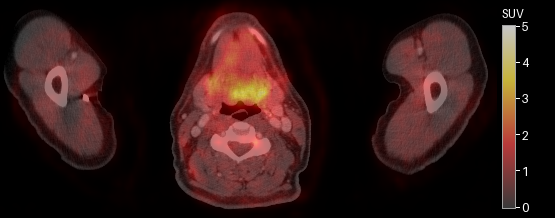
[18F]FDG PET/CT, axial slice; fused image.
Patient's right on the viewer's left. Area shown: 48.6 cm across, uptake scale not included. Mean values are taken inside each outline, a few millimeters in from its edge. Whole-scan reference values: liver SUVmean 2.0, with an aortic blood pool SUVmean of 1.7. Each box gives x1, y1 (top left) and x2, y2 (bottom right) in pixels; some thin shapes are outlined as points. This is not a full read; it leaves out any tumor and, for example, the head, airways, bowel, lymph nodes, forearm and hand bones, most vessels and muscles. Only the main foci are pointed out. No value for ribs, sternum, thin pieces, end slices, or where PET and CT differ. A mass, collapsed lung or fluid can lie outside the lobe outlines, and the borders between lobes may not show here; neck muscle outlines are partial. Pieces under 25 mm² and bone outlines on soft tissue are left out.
Middle of the neck.
Structures:
Left humerus: x1=424 y1=71 x2=446 y2=113; SUVmean about 0.8
Right humerus: x1=45 y1=65 x2=67 y2=107; SUVmean about 0.7
Cervical vertebrae (parts of two levels): x1=234 y1=122 x2=248 y2=128 and x1=211 y1=128 x2=270 y2=161; SUVmean about 1.4
There is a focus of increased uptake in the middle of the neck, near the midline, in front of the spine (peak SUV 4.0 in this picture), at x1=230 y1=81 x2=268 y2=102.